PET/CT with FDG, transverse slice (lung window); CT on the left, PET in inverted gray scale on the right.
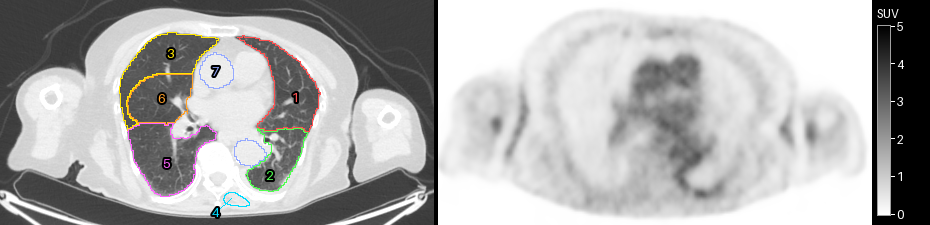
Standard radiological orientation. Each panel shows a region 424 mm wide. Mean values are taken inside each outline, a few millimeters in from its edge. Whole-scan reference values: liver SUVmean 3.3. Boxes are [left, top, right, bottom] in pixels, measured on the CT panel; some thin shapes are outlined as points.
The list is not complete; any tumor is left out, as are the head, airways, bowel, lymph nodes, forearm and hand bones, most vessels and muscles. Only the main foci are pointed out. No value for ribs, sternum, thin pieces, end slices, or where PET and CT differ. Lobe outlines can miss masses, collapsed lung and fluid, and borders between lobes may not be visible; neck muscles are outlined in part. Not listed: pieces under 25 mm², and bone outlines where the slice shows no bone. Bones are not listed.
Chest.
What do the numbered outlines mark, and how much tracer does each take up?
1: left upper lobe, SUVmean about 0.6, well below the liver
2: left lower lobe, SUVmean about 1.0, well below the liver
3: right upper lobe, SUVmean about 0.5, well below the liver
4: left deep back muscles, SUVmean about 1.3
5: right lower lobe, SUVmean about 0.8, well below the liver
6: right middle lobe, SUVmean about 0.6, well below the liver
7: aorta, SUVmean about 2.8, below the liver
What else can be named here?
Left atrium: [210, 96, 258, 129]; SUVmean about 2.5, below the liver
Pulmonary artery: [235, 53, 263, 82]; SUVmean about 2.7, below the liver
Right deep back muscles: [189, 191, 213, 205]; SUVmean about 1.5